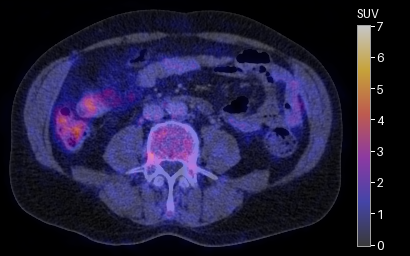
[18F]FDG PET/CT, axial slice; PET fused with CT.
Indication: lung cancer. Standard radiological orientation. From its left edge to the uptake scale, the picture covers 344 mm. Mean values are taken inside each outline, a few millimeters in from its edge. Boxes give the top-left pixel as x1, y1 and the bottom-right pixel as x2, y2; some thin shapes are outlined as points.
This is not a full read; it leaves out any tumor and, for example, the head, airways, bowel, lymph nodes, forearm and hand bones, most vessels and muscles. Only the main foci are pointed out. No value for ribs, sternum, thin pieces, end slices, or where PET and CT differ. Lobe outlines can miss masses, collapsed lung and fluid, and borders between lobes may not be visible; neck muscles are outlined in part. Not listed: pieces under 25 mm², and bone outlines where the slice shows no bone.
Abdominal level.
[{"structure": "aorta", "location": "x1=168 y1=100 x2=187 y2=115", "uptake": "SUVmean about 1.6"}, {"structure": "inferior vena cava", "location": "x1=143 y1=103 x2=164 y2=119", "uptake": "SUVmean about 1.6"}, {"structure": "left deep back muscles", "location": "x1=178 y1=183 x2=239 y2=224", "uptake": "SUVmean about 0.9"}, {"structure": "right deep back muscles", "location": "x1=101 y1=179 x2=165 y2=222", "uptake": "SUVmean about 0.8"}, {"structure": "left psoas", "location": "x1=201 y1=126 x2=237 y2=170", "uptake": "SUVmean about 0.9"}, {"structure": "right psoas", "location": "x1=105 y1=126 x2=142 y2=169", "uptake": "SUVmean about 1.0"}, {"structure": "vertebrae (parts of two levels)", "location": "outline 165,122 190,126 197,139 196,164 216,176 214,179 198,172 196,185 192,185 185,174 180,173 171,186 173,210 168,210 169,183 162,173 157,173 149,181 142,172 129,172 148,161 149,133 155,125 and x1=154 y1=177 x2=162 y2=185 and x1=180 y1=177 x2=187 y2=187", "uptake": "SUVmean about 2.3"}]